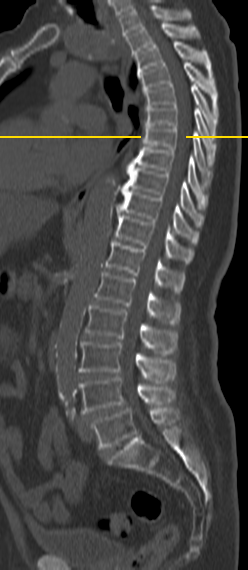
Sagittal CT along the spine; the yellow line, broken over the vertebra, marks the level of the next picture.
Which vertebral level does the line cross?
The line crosses the T7 vertebral body.
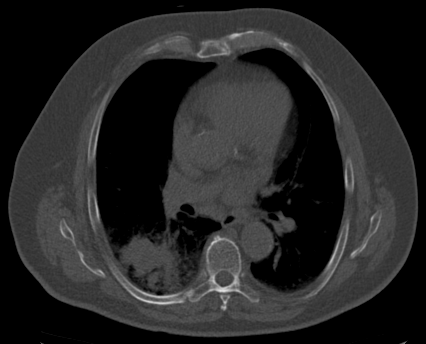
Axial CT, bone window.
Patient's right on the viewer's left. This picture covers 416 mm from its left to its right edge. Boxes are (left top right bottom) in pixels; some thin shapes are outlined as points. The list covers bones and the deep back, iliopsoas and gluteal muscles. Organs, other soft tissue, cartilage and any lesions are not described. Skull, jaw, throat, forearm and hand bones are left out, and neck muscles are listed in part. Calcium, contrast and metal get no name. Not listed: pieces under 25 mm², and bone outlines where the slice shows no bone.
On this slice:
- Part of T6: (219 294 229 308)
- T7 vertebra: (190 237 258 301)
- Sternum: (196 41 229 58)
- Left scapula: outline 377,212 381,214 377,229 368,239 363,249 351,256 352,252 362,243 369,230 370,219
- Right scapula: outline 63,220 73,233 76,247 82,254 84,261 90,267 100,269 103,276 90,270 81,261 72,242 62,235 59,225
- Left deep back muscles: (230 296 267 313)
- Right deep back muscles: (181 294 218 313)
- Right ribs: outline 107,94 100,114 94,159 90,164 89,148 92,129 100,105 and (88 189 99 230) and outline 115,268 134,287 151,296 171,296 185,290 187,295 181,301 170,303 143,300 126,288 114,274
- Left ribs: outline 305,64 316,74 328,94 336,113 336,122 333,120 321,89 and (345 159 352 193) and outline 345,223 346,238 333,271 314,294 302,297 322,281 322,275 335,251